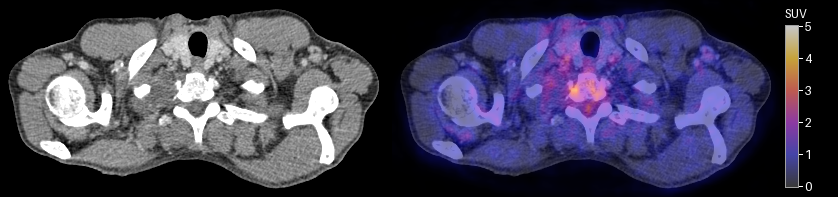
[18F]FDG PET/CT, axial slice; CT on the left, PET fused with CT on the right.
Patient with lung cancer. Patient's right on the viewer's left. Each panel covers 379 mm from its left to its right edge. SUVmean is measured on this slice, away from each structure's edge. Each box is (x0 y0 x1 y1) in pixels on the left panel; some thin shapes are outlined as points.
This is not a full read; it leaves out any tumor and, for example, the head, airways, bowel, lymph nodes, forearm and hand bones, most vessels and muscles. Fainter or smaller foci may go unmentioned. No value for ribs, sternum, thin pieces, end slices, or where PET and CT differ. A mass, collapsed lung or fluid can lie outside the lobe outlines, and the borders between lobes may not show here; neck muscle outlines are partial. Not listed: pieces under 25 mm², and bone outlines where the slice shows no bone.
Level of the thoracic inlet.
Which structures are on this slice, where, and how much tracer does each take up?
| Structure | Location | Uptake |
|---|---|---|
| left thyroid lobe | (204 33 222 68) | - |
| right thyroid lobe | (170 33 190 66) | SUVmean 1.4 |
| left deep back muscles | (205 119 230 148) | SUVmean 1.1 |
| right deep back muscles | (162 119 192 145) | SUVmean 1.1 |
| left clavicle | (233 38 255 62) | SUVmean 0.9 |
| right clavicle | outline 153,39 156,40 154,47 128,87 128,66 134,53 | SUVmean 1.0 |
| right humerus | (46 75 86 120) | SUVmean 0.6 |
| left scapula | outline 323,86 330,87 337,97 335,109 321,121 334,148 329,163 320,161 322,145 312,125 286,127 282,117 286,110 303,112 311,93 | SUVmean 1.0 |
| right scapula | (62 93 111 126) and (41 141 69 158) | SUVmean 1.0 |
| vertebrae (parts of two levels) | (177 73 213 100) and (206 102 232 123) and outline 176,107 177,110 187,110 194,118 199,118 206,110 215,110 215,114 205,119 199,140 196,140 196,133 191,122 181,115 174,114 and (160 115 168 121) | SUVmean 2.3 |
| right rib | (136 85 149 97) | - |
| left ribs | (242 81 262 92) and (224 105 265 121) | - |